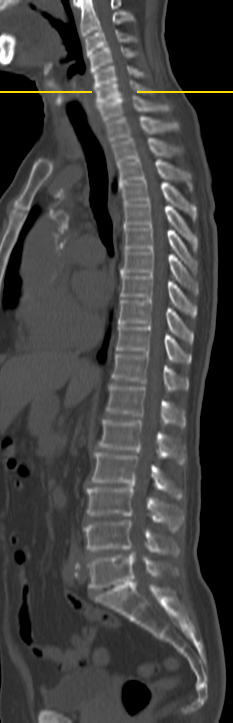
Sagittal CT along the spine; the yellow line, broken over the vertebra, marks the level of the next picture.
The slice is at C6.
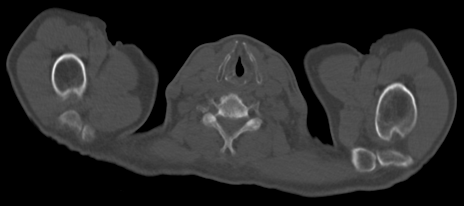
CT, axial slice, bone window.
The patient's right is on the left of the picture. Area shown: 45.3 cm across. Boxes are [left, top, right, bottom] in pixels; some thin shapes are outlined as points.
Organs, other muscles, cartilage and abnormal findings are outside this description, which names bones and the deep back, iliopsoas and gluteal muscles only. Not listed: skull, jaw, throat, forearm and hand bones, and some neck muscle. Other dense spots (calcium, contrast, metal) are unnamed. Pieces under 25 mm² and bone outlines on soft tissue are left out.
Anatomy:
C6 vertebra: outline 231,93 236,94 246,107 259,104 259,115 249,107 248,117 214,116 228,134 243,125 259,125 254,130 243,130 231,141 234,153 228,147 223,152 224,139 220,131 203,123 204,116 210,118 218,110 209,99 219,104 221,96 and [197, 105, 210, 113]
Part of C7: [244, 118, 260, 124] and [203, 114, 211, 117]
Left clavicle: [350, 148, 375, 171]
Right clavicle: [82, 126, 93, 138]
Left humerus: [374, 82, 417, 142]
Right humerus: [51, 52, 86, 101]
Left scapula: [376, 148, 412, 166]
Right scapula: [58, 110, 81, 130]
Left deep back muscles (part): [237, 134, 263, 160]
Right deep back muscles (part): [189, 130, 216, 152]